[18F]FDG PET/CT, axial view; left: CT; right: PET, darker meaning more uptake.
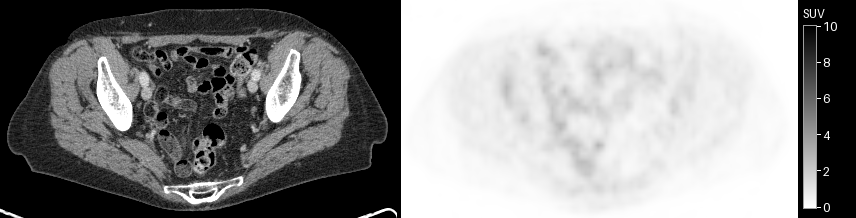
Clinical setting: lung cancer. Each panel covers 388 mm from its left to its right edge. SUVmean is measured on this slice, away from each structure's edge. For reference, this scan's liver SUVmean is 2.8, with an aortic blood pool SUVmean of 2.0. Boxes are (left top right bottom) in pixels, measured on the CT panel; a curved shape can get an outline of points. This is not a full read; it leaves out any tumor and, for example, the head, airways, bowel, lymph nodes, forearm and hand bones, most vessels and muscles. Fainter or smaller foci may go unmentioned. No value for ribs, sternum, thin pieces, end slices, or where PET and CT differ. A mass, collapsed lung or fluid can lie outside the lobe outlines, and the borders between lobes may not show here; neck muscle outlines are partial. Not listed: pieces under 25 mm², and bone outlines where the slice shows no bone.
Pelvis.
Left external iliac artery: (251 68 260 80). Right external iliac artery: (138 72 148 84). Left external iliac vein: (248 78 257 92). Right iliac vein at (141 85 151 100). Left gluteus maximus outline 338,115 344,120 336,141 291,161 267,177 252,180 255,165 275,148 298,133 325,124: SUVmean 0.6. Right gluteus maximus outline 52,116 70,122 84,133 127,153 156,178 160,191 152,191 127,175 98,166 69,151 58,141 52,129: SUVmean 0.6. Left gluteus medius (291 48 345 129): SUVmean 0.7. Right gluteus medius (52 55 105 134): SUVmean 0.7. Left gluteus minimus, (292 48 317 112), SUVmean 0.7. Right gluteus minimus (77 52 107 120): SUVmean 0.7. Left iliopsoas (260 33 301 87): SUVmean 0.8. The right iliopsoas is at (97 41 137 97), SUVmean 0.9. The left ilium is at (266 50 301 121), SUVmean 1.2. Right ilium, (97 56 131 131), SUVmean 1.6. The sacrum is at (165 176 242 203), SUVmean 1.1.